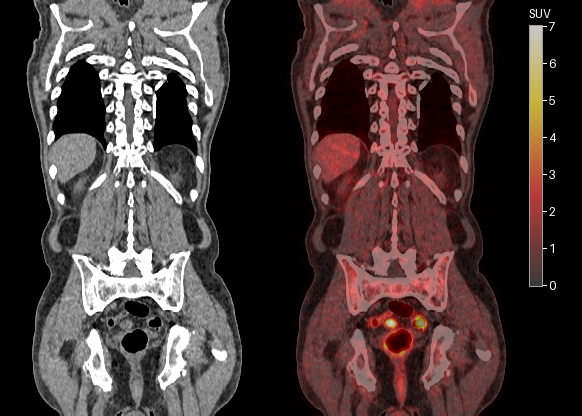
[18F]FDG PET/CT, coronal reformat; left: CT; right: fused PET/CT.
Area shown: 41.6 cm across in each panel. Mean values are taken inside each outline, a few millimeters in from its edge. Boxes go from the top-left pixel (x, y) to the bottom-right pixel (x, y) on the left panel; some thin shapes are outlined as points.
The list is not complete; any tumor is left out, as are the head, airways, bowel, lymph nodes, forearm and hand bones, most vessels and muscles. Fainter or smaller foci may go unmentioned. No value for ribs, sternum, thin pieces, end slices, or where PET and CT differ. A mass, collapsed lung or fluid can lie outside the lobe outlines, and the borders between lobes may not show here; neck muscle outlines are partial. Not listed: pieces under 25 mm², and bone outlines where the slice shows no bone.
The plane lies in the back part of the trunk.
Right kidney at (76, 182) to (80, 188). Liver (53, 133) to (95, 181): mean SUV 1.9. Lower lobe of the left lung, (154, 77) to (195, 149), mean SUV 0.4. The lower lobe of the right lung is at (53, 62) to (103, 145), mean SUV 0.5. The left paraspinal muscles are at (135, 174) to (172, 256) and (132, 28) to (150, 65), mean SUV 1.0. The right paraspinal muscles are at (85, 174) to (127, 259) and (104, 28) to (125, 66), mean SUV 0.9. Left gluteus maximus, (193, 365) to (228, 409) and (215, 305) to (232, 349), mean SUV 0.8. Right gluteus maximus, (40, 304) to (75, 409), mean SUV 0.9. Left gluteus medius, (184, 262) to (221, 342), mean SUV 0.8. The right gluteus medius is at (53, 264) to (80, 340), mean SUV 1.0. The left gluteus minimus is at (195, 322) to (199, 325). Left pelvic bone, (158, 326) to (187, 389), mean SUV 1.0. Left iliac bone (163, 251) to (188, 310): mean SUV 1.6. Right pelvic bone (83, 330) to (110, 391): mean SUV 0.9. Right iliac bone (73, 255) to (101, 314): mean SUV 1.8. Sacrum, (94, 268) to (168, 308), mean SUV 1.6. The left femur is at (212, 349) to (225, 361), mean SUV 0.6. Left scapula, outline (195, 2) (205, 2) (205, 5) (192, 22) (188, 35) (199, 51) (203, 80) (206, 81) (205, 83) (211, 92) (211, 104) (209, 106) (205, 102) (205, 84) (200, 74) (200, 60) (197, 52) (190, 48) (186, 36) (180, 33) (178, 36) (159, 35) (155, 31) (161, 30) (162, 32) (175, 34) (178, 30) (183, 30) (192, 18) (192, 6), mean SUV 1.1. Right scapula: outline (51, 4) (55, 4) (59, 20) (65, 26) (80, 30) (88, 22) (91, 22) (91, 25) (78, 33) (73, 29) (65, 32) (60, 43) (58, 61) (55, 61) (51, 67) (48, 77) (49, 87) (46, 89) (45, 84) (49, 64) (61, 35) (60, 26) (51, 10). Vertebrae (parts of 15 levels), (129, 22) to (133, 31) and (128, 37) to (130, 44) and (125, 51) to (130, 59) and (104, 56) to (113, 65) and (142, 56) to (150, 65) and (121, 64) to (133, 72) and (107, 73) to (147, 89) and (113, 86) to (124, 100) and (131, 86) to (141, 100) and (115, 101) to (124, 123) and (134, 101) to (141, 117) and (132, 118) to (143, 143) and (114, 122) to (126, 145) and (111, 144) to (146, 166) and (141, 161) to (147, 173) and (113, 163) to (119, 173) and (127, 172) to (133, 186) and (115, 182) to (117, 186) and (142, 182) to (145, 186) and (128, 193) to (133, 205) and (128, 210) to (131, 228) and (127, 229) to (133, 244) and (108, 244) to (146, 261) and (135, 251) to (150, 271) and (107, 253) to (124, 271) and (98, 264) to (103, 269), mean SUV 1.4. The right ribs are at (67, 45) to (91, 59) and (86, 56) to (103, 63) and (57, 67) to (68, 80) and (99, 69) to (108, 80) and (102, 84) to (111, 95) and (52, 88) to (60, 98) and (106, 101) to (114, 111) and (50, 107) to (56, 119) and (107, 124) to (113, 132) and (48, 131) to (54, 143) and (106, 142) to (112, 151) and (50, 165) to (56, 177) and (88, 174) to (103, 190) and (57, 193) to (63, 203). Left ribs at (167, 49) to (185, 63) and outline (154, 56) (159, 60) (166, 60) (174, 66) (187, 69) (191, 73) (193, 81) (189, 80) (175, 68) (155, 65) (153, 63) and (148, 69) to (164, 78) and (143, 84) to (153, 95) and (186, 86) to (196, 96) and (142, 99) to (153, 113) and (188, 103) to (196, 113) and (143, 118) to (150, 128) and (192, 124) to (199, 138) and (146, 142) to (152, 151) and (196, 156) to (201, 171) and outline (151, 171) (160, 174) (171, 184) (177, 191) (180, 201) (177, 201) (174, 198) (172, 193) (167, 190) (167, 187) (157, 177) (152, 175) and (190, 189) to (196, 200).
There is increased uptake at (151, 317) to (161, 327) and (121, 319) to (130, 327) (highest among them: peak above the display maximum of SUV 7).